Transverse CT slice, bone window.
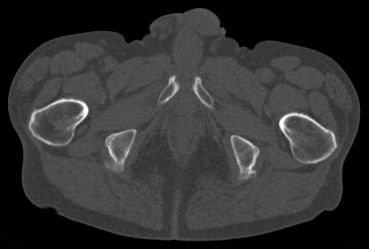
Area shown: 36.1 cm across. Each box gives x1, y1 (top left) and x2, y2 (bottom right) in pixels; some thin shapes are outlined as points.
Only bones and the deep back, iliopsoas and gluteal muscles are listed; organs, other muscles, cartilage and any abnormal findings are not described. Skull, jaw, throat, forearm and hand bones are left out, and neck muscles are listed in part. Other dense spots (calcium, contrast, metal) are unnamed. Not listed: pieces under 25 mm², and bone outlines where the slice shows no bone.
The slice passes through the pelvis.
The left ischium is at x1=229 y1=134 x2=259 y2=179. Left pubic bone: x1=192 y1=76 x2=213 y2=110. The right ischium is at x1=105 y1=129 x2=136 y2=171. Right pubic bone: x1=157 y1=76 x2=179 y2=105. Left femur at x1=278 y1=111 x2=336 y2=163. The right femur is at x1=28 y1=98 x2=88 y2=146. The left gluteus maximus is at x1=191 y1=171 x2=324 y2=227. Right gluteus maximus: x1=43 y1=156 x2=159 y2=225. The left iliopsoas is at x1=272 y1=85 x2=302 y2=107. Right iliopsoas at x1=66 y1=72 x2=99 y2=96.